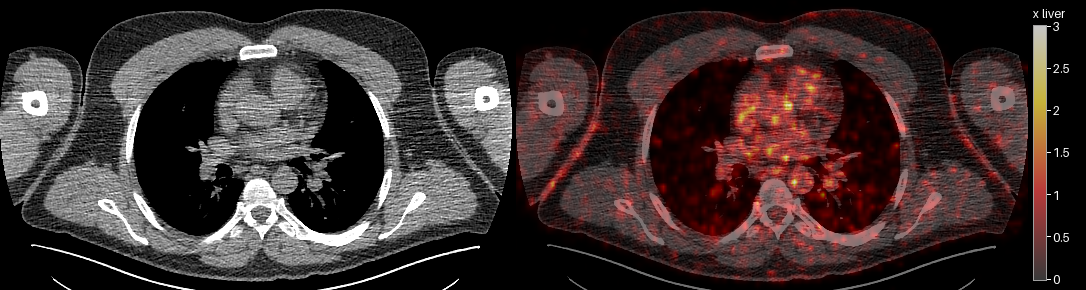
FDG PET/CT, axial slice; left: CT; right: fused PET/CT.
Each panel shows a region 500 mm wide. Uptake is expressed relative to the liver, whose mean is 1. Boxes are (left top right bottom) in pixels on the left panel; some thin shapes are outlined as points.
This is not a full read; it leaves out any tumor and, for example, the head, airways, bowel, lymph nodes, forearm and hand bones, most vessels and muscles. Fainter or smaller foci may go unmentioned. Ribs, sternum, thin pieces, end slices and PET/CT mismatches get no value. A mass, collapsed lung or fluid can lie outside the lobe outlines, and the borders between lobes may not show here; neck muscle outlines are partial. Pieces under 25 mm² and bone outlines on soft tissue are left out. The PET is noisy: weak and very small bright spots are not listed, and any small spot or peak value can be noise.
Chest.
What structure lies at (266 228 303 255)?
Left deep back muscles, mean uptake 0.5 times the liver's.
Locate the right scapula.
Outline 102,199 111,200 132,231 147,242 143,243 135,239 118,216 103,209 99,205 99,201.
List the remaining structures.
Left upper lobe: (313 61 383 188); mean uptake 0.2 times the liver's
Left lower lobe: (288 175 377 232); mean uptake 0.5 times the liver's
Aorta: (235 94 272 125) and (272 167 298 194); mean uptake 0.9 times the liver's
Sternum: (239 44 277 59)
Right deep back muscles: (221 228 257 255); mean uptake 0.3 times the liver's
Right upper lobe: (135 61 235 139) and outline 135,147 139,156 152,166 185,174 177,179 158,180 141,186; mean uptake 0.1 times the liver's
Right atrium: (215 81 240 121); mean uptake 0.9 times the liver's
Right lower lobe: (143 172 241 234); mean uptake 0.4 times the liver's
Right middle lobe: (135 103 212 172); mean uptake 0.3 times the liver's
Pulmonary artery: (209 159 217 164)
Vertebrae (parts of two levels): (244 179 274 197) and (268 205 276 221) and (244 207 254 221) and (280 222 294 235) and (255 225 270 238) and (231 227 239 235)
Myocardium: (301 105 313 115)
Right ventricle: (261 65 308 104); mean uptake 0.8 times the liver's
Right ribs: (126 108 139 158) and (135 193 162 229) and outline 239,203 243,205 244,213 236,224 220,240 201,242 219,231 234,216
Right humerus: (22 90 47 115); mean uptake 0.2 times the liver's
Left ribs: (369 91 388 137) and (378 170 390 207) and outline 279,200 294,217 317,233 336,236 363,224 367,226 353,240 337,246 299,238 294,227 277,211
Left atrium: (243 128 290 155); mean uptake 0.9 times the liver's
Left scapula: outline 418,192 425,196 421,203 404,216 395,230 380,238 380,235 397,225 413,196
Left humerus: (474 86 498 110); mean uptake 0.2 times the liver's